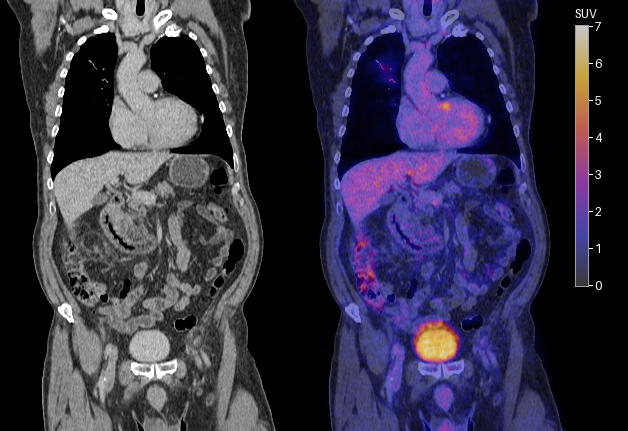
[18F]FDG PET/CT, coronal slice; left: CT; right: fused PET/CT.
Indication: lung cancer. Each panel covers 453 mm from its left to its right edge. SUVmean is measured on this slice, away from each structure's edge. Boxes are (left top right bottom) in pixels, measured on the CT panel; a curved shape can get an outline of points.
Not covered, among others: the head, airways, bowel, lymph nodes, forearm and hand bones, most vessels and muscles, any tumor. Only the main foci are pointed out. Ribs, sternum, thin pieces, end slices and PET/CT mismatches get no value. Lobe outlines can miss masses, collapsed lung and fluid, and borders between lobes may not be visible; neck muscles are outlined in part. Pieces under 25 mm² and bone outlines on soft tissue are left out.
The plane lies in the front part of the trunk.
| Structure | Location | Uptake |
|---|---|---|
| urinary bladder | (131 332 168 361) | peak SUV 6.6 in this picture |
| gallbladder | (93 193 107 205) | SUVmean 1.4, below the liver |
| right kidney | (93 245 98 252) | - |
| liver | (54 152 173 226) | SUVmean 2.5 |
| left lower lobe | (171 116 232 166) | SUVmean 0.3, well below the liver |
| right lower lobe | (51 107 117 179) | SUVmean 0.3, well below the liver |
| right middle lobe | (62 92 112 121) | SUVmean 0.5, well below the liver |
| left upper lobe | (151 36 221 119) | SUVmean 0.4, well below the liver |
| right upper lobe | (63 34 115 98) | SUVmean 0.7, well below the liver |
| pancreas | (120 197 145 237) and (148 182 174 196) | SUVmean 1.4, below the liver |
| stomach | (169 154 209 188) | SUVmean 0.9, well below the liver |
| left thyroid lobe | (136 2 154 31) | - |
| right thyroid lobe | (124 0 135 29) | SUVmean 1.7, below the liver |
| myocardium | outline 163,96 180,97 191,105 196,114 197,132 192,140 180,147 153,147 146,138 144,120 150,122 159,138 167,142 183,141 193,130 193,120 190,112 178,102 165,102 161,106 153,104 154,99 | SUVmean 2.0, below the liver |
| right atrium | (107 99 142 147) | SUVmean 1.8, below the liver |
| left ventricle | (144 103 192 141) | SUVmean 2.6, similar to the liver |
| right ventricle | (138 122 147 143) | - |
| aorta | (116 51 150 113) | SUVmean 2.0, below the liver |
| left femoral artery | (200 349 209 366) | - |
| right femoral artery | (99 373 105 385) | - |
| right external iliac or femoral artery | (106 343 111 353) | - |
| left femoral vein | (193 354 201 368) | - |
| right external iliac or femoral vein | (106 345 117 381) | SUVmean 1.7, below the liver |
| portal and splenic vein | (131 191 156 203) and (109 178 117 185) | SUVmean 1.7, below the liver |
| pulmonary artery | (137 71 158 91) | SUVmean 1.8, below the liver |
| right iliopsoas | (74 320 103 374) | SUVmean 0.9 |
| left pubic bone | (155 360 176 378) | SUVmean 1.7 |
| right pubic bone | (131 362 152 378) | SUVmean 1.5 |
| right ilium | (57 302 72 321) | SUVmean 1.3 |
| left clavicle | (153 9 170 29) | SUVmean 0.8 |
| right clavicle | (102 9 115 18) | SUVmean 0.8 |
| right ribs | (94 26 107 33) and (77 37 84 44) and (66 52 72 59) and (60 69 66 76) and (57 86 63 96) and (55 105 60 115) and (52 126 58 136) and (47 152 51 162) and (47 178 51 188) and (49 202 55 211) | - |
| left ribs | (165 24 180 36) and (189 32 195 38) and (200 49 206 55) and (206 66 211 74) and (212 84 218 93) and (219 101 225 111) and (226 126 231 136) and (233 154 237 170) | - |
Increased uptake in or close to the urinary bladder lies at (127 322 169 361); peak SUV 6.6 in this picture.